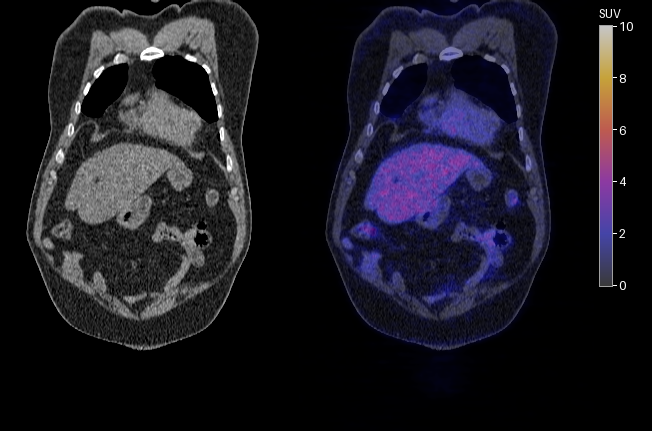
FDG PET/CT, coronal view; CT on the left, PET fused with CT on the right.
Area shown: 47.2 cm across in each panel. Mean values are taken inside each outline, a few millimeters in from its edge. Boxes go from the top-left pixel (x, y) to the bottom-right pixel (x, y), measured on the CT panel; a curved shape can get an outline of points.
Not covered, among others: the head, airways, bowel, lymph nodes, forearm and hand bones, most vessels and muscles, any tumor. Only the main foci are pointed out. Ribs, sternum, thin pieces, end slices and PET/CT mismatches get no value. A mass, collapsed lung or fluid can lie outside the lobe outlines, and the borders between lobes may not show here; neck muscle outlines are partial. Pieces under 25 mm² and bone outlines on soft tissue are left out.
The plane lies in the front part of the trunk.
[{"structure": "liver", "location": "(65, 142) to (182, 224)"}, {"structure": "right middle lobe", "location": "(82, 97) to (114, 115)"}, {"structure": "left upper lobe", "location": "(153, 58) to (216, 121)", "uptake": "SUVmean 0.4"}, {"structure": "right upper lobe", "location": "(84, 66) to (127, 100)", "uptake": "SUVmean 0.4"}, {"structure": "stomach", "location": "(117, 195) to (151, 228) and (167, 165) to (191, 190)"}, {"structure": "myocardium", "location": "(176, 109) to (200, 134)", "uptake": "SUVmean 1.4"}, {"structure": "right atrium", "location": "(119, 111) to (132, 121) and (123, 99) to (127, 102)"}, {"structure": "right ventricle", "location": "(131, 90) to (193, 145)", "uptake": "SUVmean 1.8"}, {"structure": "sternum", "location": "(140, 47) to (162, 59)"}, {"structure": "right ribs", "location": "(115, 54) to (117, 63) and (94, 67) to (103, 78) and (84, 82) to (89, 95) and (75, 101) to (80, 113) and (68, 124) to (72, 134) and (56, 150) to (62, 156)"}, {"structure": "left ribs", "location": "(185, 56) to (194, 61) and (202, 66) to (208, 74) and (211, 82) to (216, 95) and (217, 105) to (220, 117) and (219, 127) to (223, 140) and (227, 156) to (231, 170)"}]